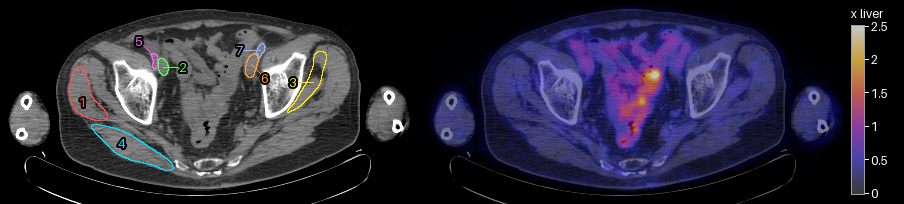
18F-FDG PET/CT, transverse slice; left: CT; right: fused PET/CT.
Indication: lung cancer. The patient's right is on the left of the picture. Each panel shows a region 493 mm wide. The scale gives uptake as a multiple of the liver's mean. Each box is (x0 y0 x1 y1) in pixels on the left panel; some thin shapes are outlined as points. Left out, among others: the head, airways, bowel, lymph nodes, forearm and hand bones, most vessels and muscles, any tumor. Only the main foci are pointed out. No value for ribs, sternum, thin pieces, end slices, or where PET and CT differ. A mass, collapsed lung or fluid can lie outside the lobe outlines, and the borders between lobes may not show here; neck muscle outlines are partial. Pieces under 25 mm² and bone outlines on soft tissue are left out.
The slice passes through the pelvis.
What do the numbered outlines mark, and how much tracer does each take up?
1: right gluteus medius, mean uptake 0.3 times the liver's
2: right external iliac vein
3: left gluteus minimus, mean uptake 0.3 times the liver's
4: right gluteus maximus, mean uptake 0.3 times the liver's
5: right external iliac or femoral artery
6: left external iliac vein
7: left external iliac or femoral artery
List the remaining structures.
Left gluteus maximus: (244 116 324 166); mean uptake 0.3 times the liver's
Left gluteus medius: outline 332,52 342,60 346,75 346,86 341,98 326,112 297,119 295,114 300,108 322,93 327,77 327,58; mean uptake 0.3 times the liver's
Right gluteus minimus: outline 93,61 101,66 109,91 126,115 112,110 95,93 90,78 90,64; mean uptake 0.3 times the liver's
Left iliopsoas: (262 36 312 66); mean uptake 0.3 times the liver's
Right iliopsoas: (102 46 150 69); mean uptake 0.4 times the liver's
Left ilium and acetabulum: (262 53 305 117); mean uptake 0.3 times the liver's
Right ilium and acetabulum: (113 61 156 124); mean uptake 0.3 times the liver's
Sacrum: (194 159 222 174) and (227 156 241 165) and (175 161 187 169); mean uptake 0.2 times the liver's
There is also increased uptake at (223 71 233 79) (peak over 2.5 x liver, where the scale ends), outside the named organs.